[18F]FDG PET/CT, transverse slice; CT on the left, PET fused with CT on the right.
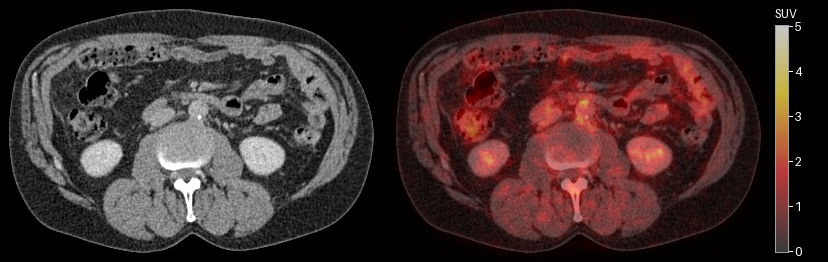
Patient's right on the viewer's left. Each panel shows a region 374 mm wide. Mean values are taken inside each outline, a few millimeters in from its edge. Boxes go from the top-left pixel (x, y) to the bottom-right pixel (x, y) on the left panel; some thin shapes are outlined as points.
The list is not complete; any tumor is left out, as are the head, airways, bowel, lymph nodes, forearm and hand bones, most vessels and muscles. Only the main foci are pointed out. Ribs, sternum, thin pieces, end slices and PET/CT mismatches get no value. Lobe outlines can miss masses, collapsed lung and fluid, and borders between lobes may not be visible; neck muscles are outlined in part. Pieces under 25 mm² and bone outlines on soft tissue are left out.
Abdominal level.
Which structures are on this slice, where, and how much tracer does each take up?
[{"structure": "left kidney", "location": "(240, 136) to (284, 174)", "uptake": "SUVmean about 1.7"}, {"structure": "right kidney", "location": "(81, 139) to (122, 175)"}, {"structure": "aorta", "location": "(188, 101) to (208, 118)", "uptake": "SUVmean about 1.8"}, {"structure": "inferior vena cava", "location": "(148, 107) to (174, 125)", "uptake": "SUVmean about 1.7"}, {"structure": "left deep back muscles", "location": "(195, 186) to (267, 231)", "uptake": "SUVmean about 0.9"}, {"structure": "right deep back muscles", "location": "(109, 190) to (184, 234)", "uptake": "SUVmean about 0.9"}, {"structure": "left psoas", "location": "(214, 133) to (241, 175)", "uptake": "SUVmean about 1.0"}, {"structure": "right psoas", "location": "(132, 136) to (157, 182)", "uptake": "SUVmean about 0.8"}, {"structure": "vertebrae (parts of two levels)", "location": "(160, 159) to (191, 169) and (197, 170) to (205, 180) and (175, 179) to (199, 220)"}]